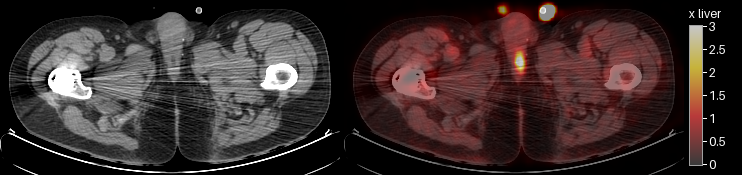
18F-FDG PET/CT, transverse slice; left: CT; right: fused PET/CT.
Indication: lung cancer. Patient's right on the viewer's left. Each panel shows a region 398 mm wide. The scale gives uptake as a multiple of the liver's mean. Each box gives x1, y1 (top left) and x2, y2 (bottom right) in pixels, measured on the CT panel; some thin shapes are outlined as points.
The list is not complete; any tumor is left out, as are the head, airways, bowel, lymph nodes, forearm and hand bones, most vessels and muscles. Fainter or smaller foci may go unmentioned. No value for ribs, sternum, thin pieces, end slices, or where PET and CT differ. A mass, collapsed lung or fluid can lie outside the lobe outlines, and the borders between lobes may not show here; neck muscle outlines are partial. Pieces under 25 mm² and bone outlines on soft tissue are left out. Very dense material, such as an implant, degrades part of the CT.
Level of the upper thighs, below the pelvic bones.
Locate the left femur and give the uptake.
At x1=261 y1=63 x2=297 y2=90; mean uptake 0.5 times the liver's.
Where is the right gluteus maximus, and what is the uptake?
Outline 67,108 76,109 100,131 130,137 135,142 134,146 104,143 72,131 61,117; mean uptake 0.4 times the liver's.
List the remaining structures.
Right femur: x1=48 y1=67 x2=90 y2=99; mean uptake 0.5 times the liver's
Left gluteus maximus: x1=219 y1=109 x2=278 y2=146; mean uptake 0.3 times the liver's
Focal uptake in the region below the hip bones, left of the midline, at x1=195 y1=4 x2=211 y2=20: peak above 3 times the liver's mean, the top of the scale. Focal uptake in the region below the hip bones, near the midline, at x1=171 y1=53 x2=179 y2=69: peak above 3 times the liver's mean, the top of the scale. Focal uptake in the region below the hip bones, right of the midline, at x1=155 y1=7 x2=161 y2=12: peak uptake 2.9 times the liver's mean.